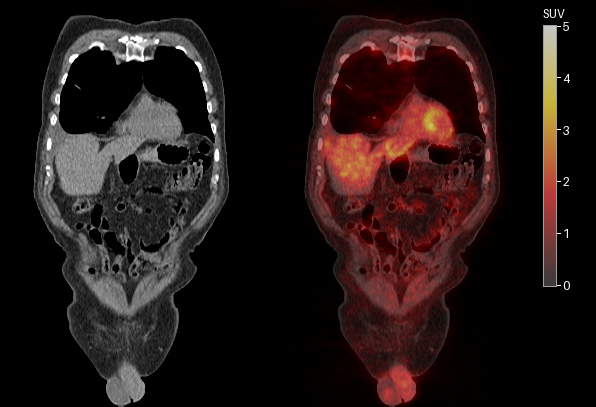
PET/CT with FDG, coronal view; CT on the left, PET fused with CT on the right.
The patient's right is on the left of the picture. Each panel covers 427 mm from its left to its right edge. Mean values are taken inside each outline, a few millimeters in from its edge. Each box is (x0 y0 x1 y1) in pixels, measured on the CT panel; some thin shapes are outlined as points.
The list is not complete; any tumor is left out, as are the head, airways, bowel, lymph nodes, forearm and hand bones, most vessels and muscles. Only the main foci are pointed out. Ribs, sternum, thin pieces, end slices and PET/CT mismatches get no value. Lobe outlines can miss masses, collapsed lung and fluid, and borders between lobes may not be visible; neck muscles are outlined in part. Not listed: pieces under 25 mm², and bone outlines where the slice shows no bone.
The plane lies in the front part of the trunk.
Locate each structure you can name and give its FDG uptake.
Liver, (54 135 144 194), SUVmean about 2.0. The left lower lobe is at (194 126 212 140). Right lower lobe (59 79 116 132): SUVmean about 0.4. The right middle lobe is at (97 99 121 117). Left upper lobe (140 47 209 132): SUVmean about 0.3. Right upper lobe (67 47 141 110): SUVmean about 0.5. Stomach (117 143 189 179): SUVmean about 0.5. Myocardium: outline 159,101 172,103 179,116 181,132 174,140 157,138 149,125 151,111. The left ventricle is at (155 107 177 136), SUVmean about 2.4. The right ventricle is at (123 92 158 140), SUVmean about 1.6. Sternum at (125 36 144 61). Right ribs at (89 41 102 48) and (70 54 77 63) and (62 75 66 83) and (55 94 59 104) and (51 114 55 125) and (47 139 50 149) and (46 165 48 168). Left ribs at (177 47 185 53) and (194 62 201 70) and (202 83 206 91) and (207 101 210 112) and (210 124 215 134) and (214 148 218 160) and (215 174 217 179).